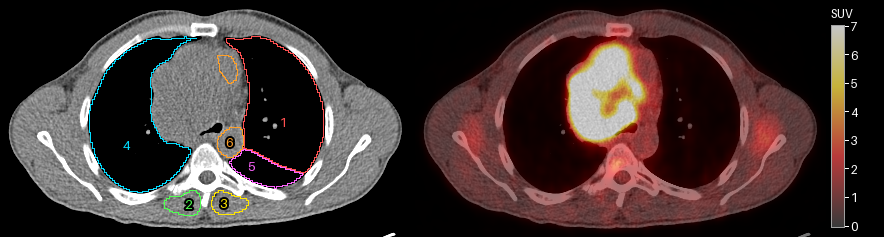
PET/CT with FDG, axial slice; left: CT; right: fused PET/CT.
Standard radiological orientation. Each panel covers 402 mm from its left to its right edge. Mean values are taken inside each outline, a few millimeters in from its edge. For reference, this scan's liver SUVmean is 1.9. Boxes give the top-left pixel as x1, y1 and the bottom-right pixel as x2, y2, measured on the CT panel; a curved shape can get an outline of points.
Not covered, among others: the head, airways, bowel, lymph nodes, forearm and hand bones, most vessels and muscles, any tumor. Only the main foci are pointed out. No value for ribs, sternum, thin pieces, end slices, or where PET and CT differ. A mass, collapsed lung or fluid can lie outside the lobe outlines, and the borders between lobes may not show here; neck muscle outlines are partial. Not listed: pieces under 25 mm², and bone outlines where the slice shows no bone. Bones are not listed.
The slice passes through the chest.
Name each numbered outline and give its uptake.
1: upper lobe of the left lung, mean SUV 0.4, well below the liver
2: right paraspinal muscles, mean SUV 1.1
3: left paraspinal muscles, mean SUV 0.9
4: upper lobe of the right lung, mean SUV 0.4, well below the liver
5: lower lobe of the left lung, mean SUV 0.6, well below the liver
6: aorta, mean SUV 1.6, below the liver
Increased uptake in the chest, right of the midline, next to the upper lobe of the right lung and the aorta covers x1=151 y1=40 x2=234 y2=144 (peak above the display maximum of SUV 7). There is a focus of increased uptake in the chest, left of the midline, next to the left scapula (SUV up to 2.8 here), at x1=344 y1=133 x2=353 y2=143.